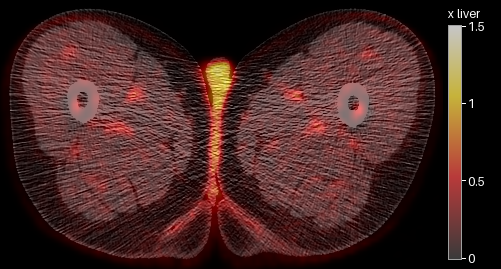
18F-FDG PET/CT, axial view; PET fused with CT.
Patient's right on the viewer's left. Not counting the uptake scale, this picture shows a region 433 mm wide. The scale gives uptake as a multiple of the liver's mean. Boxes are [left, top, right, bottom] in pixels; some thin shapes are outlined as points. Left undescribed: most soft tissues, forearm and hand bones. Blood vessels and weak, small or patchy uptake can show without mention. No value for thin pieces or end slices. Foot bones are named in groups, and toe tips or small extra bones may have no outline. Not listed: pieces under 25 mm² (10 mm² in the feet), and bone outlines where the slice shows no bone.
Thighs.
Outlined structures:
Left femur: [336, 82, 369, 127]; mean uptake 0.2 times the liver's
Right femur: [66, 79, 99, 123]; mean uptake 0.2 times the liver's